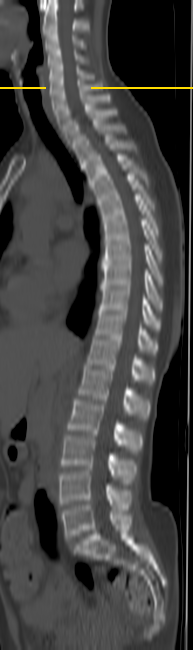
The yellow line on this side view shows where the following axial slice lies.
The line runs through the body of C6.
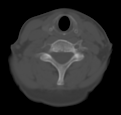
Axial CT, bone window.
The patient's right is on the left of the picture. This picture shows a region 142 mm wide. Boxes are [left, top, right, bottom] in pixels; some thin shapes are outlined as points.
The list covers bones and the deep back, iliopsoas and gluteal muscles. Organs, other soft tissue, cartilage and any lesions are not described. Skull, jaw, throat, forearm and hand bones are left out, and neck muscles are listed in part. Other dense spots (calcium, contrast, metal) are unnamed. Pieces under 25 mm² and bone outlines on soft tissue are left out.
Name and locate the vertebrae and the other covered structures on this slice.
[{"structure": "C6 vertebra", "location": "outline 57,40 72,44 80,40 80,45 86,48 80,52 83,57 66,68 60,85 57,83 57,68 49,61 41,59 51,57 57,63 64,64 73,56 71,51 48,52 49,44 41,47"}, {"structure": "part of C7", "location": "[36, 53, 50, 57]"}, {"structure": "left deep back muscles (part)", "location": "[67, 71, 78, 82]"}, {"structure": "right deep back muscles (part)", "location": "[37, 69, 51, 82]"}]